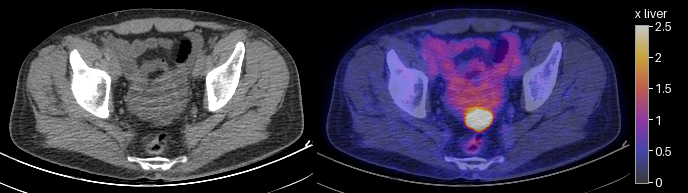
18F-FDG PET/CT, axial slice; CT on the left, PET fused with CT on the right.
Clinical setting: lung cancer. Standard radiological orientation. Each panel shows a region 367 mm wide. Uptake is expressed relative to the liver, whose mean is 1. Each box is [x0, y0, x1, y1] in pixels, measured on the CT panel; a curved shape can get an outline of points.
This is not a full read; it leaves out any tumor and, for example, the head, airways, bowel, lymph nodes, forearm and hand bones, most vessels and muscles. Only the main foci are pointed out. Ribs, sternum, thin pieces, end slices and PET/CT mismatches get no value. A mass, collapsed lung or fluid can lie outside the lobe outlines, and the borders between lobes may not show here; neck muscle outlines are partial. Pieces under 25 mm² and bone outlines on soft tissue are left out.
Pelvis.
Structures:
Left external iliac artery: [198, 51, 205, 62]
Right external iliac or femoral artery: [103, 47, 114, 74]
Left external iliac vein: [192, 60, 202, 76]
Right external iliac vein: [114, 59, 121, 76]
Left gluteus maximus: [191, 107, 274, 166]; mean uptake 0.3 times the liver's
Right gluteus maximus: [37, 115, 129, 166]; mean uptake 0.3 times the liver's
Left gluteus medius: [231, 46, 285, 115]; mean uptake 0.3 times the liver's
Right gluteus medius: [27, 56, 58, 113]; mean uptake 0.3 times the liver's
Left gluteus minimus: [232, 46, 257, 103]; mean uptake 0.3 times the liver's
Right gluteus minimus: [53, 52, 80, 109]; mean uptake 0.3 times the liver's
Left iliopsoas: [204, 31, 242, 70]; mean uptake 0.3 times the liver's
Right iliopsoas: [68, 39, 108, 71]; mean uptake 0.4 times the liver's
Left ilium: [207, 42, 244, 110]; mean uptake 0.5 times the liver's
Right ilium and acetabulum: [70, 51, 109, 117]; mean uptake 0.5 times the liver's
Sacrum: [128, 157, 186, 169]
Further areas of uptake in the abdomen or pelvis: [149, 108, 175, 130]; peak above 2.5 times the liver's mean, the top of the scale.